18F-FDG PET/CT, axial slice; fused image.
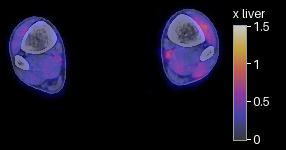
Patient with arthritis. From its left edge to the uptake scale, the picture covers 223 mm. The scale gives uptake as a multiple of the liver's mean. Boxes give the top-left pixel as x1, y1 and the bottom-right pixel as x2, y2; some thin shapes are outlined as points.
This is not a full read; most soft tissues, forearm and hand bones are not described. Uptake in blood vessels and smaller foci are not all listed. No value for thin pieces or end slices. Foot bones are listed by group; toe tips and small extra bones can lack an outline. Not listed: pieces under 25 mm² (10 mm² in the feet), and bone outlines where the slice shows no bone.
The slice passes through the lower legs.
On this slice:
Left fibula: x1=201 y1=45 x2=214 y2=59
Right fibula: x1=15 y1=54 x2=29 y2=69
Left tibia: x1=167 y1=14 x2=204 y2=47; mean uptake 0.1 times the liver's
Right tibia: x1=21 y1=20 x2=57 y2=53; mean uptake 0.1 times the liver's